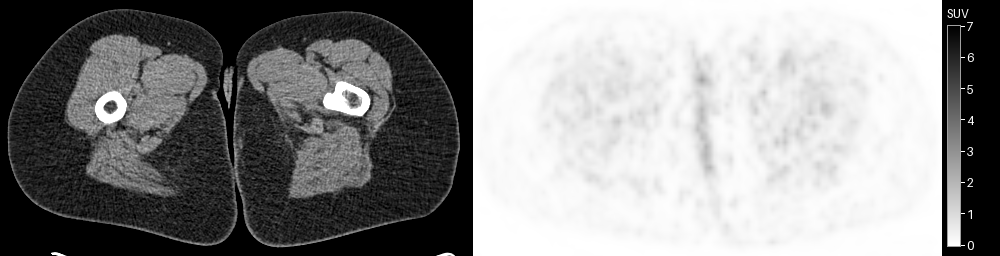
[18F]FDG PET/CT, axial view; CT on the left, PET in inverted gray scale on the right.
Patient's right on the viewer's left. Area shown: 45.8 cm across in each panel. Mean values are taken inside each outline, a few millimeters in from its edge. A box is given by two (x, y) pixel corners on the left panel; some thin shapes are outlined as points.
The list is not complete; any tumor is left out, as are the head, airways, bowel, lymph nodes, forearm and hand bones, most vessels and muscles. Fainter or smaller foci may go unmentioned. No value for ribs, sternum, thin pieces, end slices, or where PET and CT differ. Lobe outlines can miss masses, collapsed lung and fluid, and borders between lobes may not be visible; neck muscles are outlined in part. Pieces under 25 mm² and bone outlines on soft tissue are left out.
Level of the upper thighs, below the pelvic bones.
| Structure | Location | Uptake |
|---|---|---|
| left gluteus maximus | (295, 128)-(366, 196) | mean SUV 0.6 |
| right gluteus maximus | (95, 137)-(155, 187) | mean SUV 0.5 |
| left femur | (324, 81)-(369, 115) | mean SUV 0.9 |
| right femur | (95, 91)-(126, 123) | mean SUV 0.7 |